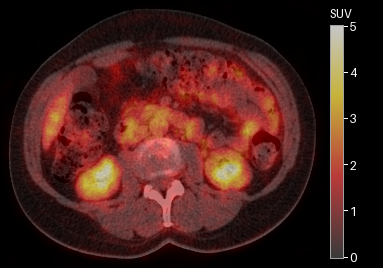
18F-FDG PET/CT, axial slice; PET fused with CT.
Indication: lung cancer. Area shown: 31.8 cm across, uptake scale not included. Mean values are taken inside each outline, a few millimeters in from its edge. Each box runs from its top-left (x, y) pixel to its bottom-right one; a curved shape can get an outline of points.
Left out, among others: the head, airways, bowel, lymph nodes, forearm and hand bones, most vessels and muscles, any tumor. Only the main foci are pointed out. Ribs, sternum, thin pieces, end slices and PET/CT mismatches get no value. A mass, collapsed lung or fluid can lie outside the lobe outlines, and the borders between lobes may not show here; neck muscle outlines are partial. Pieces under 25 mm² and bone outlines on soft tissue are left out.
Abdominal level.
[{"structure": "gallbladder", "location": "(72, 66) to (94, 88)", "uptake": "SUVmean about 0.9"}, {"structure": "left kidney", "location": "(206, 148) to (251, 188)", "uptake": "SUVmean about 3.1"}, {"structure": "right kidney", "location": "(77, 155) to (119, 199)", "uptake": "SUVmean about 3.6"}, {"structure": "liver", "location": "(43, 72) to (74, 148) and (94, 52) to (127, 67)", "uptake": "SUVmean about 2.1"}, {"structure": "pancreas", "location": "(138, 106) to (153, 111)"}, {"structure": "aorta", "location": "(149, 117) to (168, 134)", "uptake": "SUVmean about 2.4"}, {"structure": "inferior vena cava", "location": "(129, 125) to (147, 142)"}, {"structure": "left deep back muscles", "location": "(174, 189) to (234, 230)", "uptake": "SUVmean about 0.8"}, {"structure": "right deep back muscles", "location": "(100, 200) to (160, 234)", "uptake": "SUVmean about 0.8"}, {"structure": "left psoas", "location": "(184, 143) to (202, 179)", "uptake": "SUVmean about 0.8"}, {"structure": "right psoas", "location": "(118, 152) to (134, 190)", "uptake": "SUVmean about 1.0"}, {"structure": "vertebrae (parts of two levels)", "location": "(137, 138) to (179, 159) and (172, 180) to (183, 193) and (144, 185) to (151, 196) and outline (172, 186) (176, 186) (180, 194) (177, 193) (171, 198) (171, 224) (164, 225) (163, 206) (153, 197) (149, 197) (149, 192) (156, 191) (165, 200)"}]
On PET there is increased uptake at (217, 164) to (237, 178), in or next to the left kidney (peak SUV 4.8 in this picture). Increased uptake in or close to the right kidney lies at (96, 165) to (110, 187); peak SUV 4.8 in this picture.